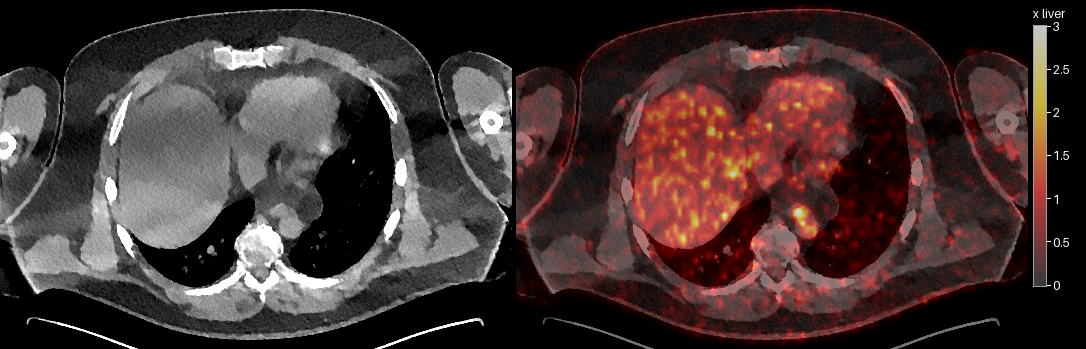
[18F]FDG PET/CT, axial slice; left: CT; right: fused PET/CT.
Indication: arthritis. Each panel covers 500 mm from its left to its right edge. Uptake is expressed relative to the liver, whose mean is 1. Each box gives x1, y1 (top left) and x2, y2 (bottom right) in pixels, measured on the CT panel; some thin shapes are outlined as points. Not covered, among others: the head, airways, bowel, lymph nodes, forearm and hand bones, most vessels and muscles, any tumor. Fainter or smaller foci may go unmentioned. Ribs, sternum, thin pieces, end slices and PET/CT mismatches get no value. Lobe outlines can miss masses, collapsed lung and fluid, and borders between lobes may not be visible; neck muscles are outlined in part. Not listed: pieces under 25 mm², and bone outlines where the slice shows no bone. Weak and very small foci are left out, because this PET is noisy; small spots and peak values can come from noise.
Level of the lung bases and upper abdomen.
| Structure | Location | Uptake |
|---|---|---|
| liver | x1=118 y1=85 x2=231 y2=248 | here 1.1 times the whole liver's mean |
| left lower lobe | x1=290 y1=145 x2=393 y2=278 | mean uptake 0.3 times the liver's |
| right lower lobe | x1=135 y1=197 x2=254 y2=287 | mean uptake 0.4 times the liver's |
| left upper lobe | x1=355 y1=88 x2=390 y2=155 | mean uptake 0.2 times the liver's |
| myocardium | x1=284 y1=88 x2=337 y2=176 | mean uptake 0.8 times the liver's |
| right atrium | x1=226 y1=131 x2=265 y2=168 | mean uptake 0.8 times the liver's |
| right ventricle | x1=238 y1=75 x2=322 y2=147 | mean uptake 0.9 times the liver's |
| aorta | x1=279 y1=216 x2=303 y2=238 | mean uptake 1.4 times the liver's |
| inferior vena cava | x1=241 y1=165 x2=264 y2=189 | - |
| left deep back muscles | x1=269 y1=283 x2=320 y2=307 | mean uptake 0.6 times the liver's |
| right deep back muscles | x1=209 y1=286 x2=256 y2=311 | mean uptake 0.4 times the liver's |
| left humerus | x1=480 y1=110 x2=503 y2=132 | mean uptake 0.3 times the liver's |
| right humerus | x1=0 y1=131 x2=16 y2=158 | mean uptake 0.4 times the liver's |
| sternum | x1=231 y1=49 x2=265 y2=68 | - |
| vertebrae (parts of two levels) | x1=239 y1=226 x2=280 y2=281 and x1=245 y1=271 x2=257 y2=282 and x1=247 y1=280 x2=277 y2=293 | - |
| right ribs | x1=109 y1=97 x2=128 y2=145 and x1=106 y1=178 x2=116 y2=200 and x1=117 y1=226 x2=133 y2=256 and outline 238,262 243,272 234,283 211,293 190,295 187,292 209,287 228,278 235,271 | - |
| left ribs | x1=372 y1=81 x2=396 y2=122 and x1=395 y1=160 x2=405 y2=185 and x1=385 y1=211 x2=399 y2=240 and outline 278,260 298,275 316,280 334,279 334,282 326,286 310,286 289,280 277,269 | - |